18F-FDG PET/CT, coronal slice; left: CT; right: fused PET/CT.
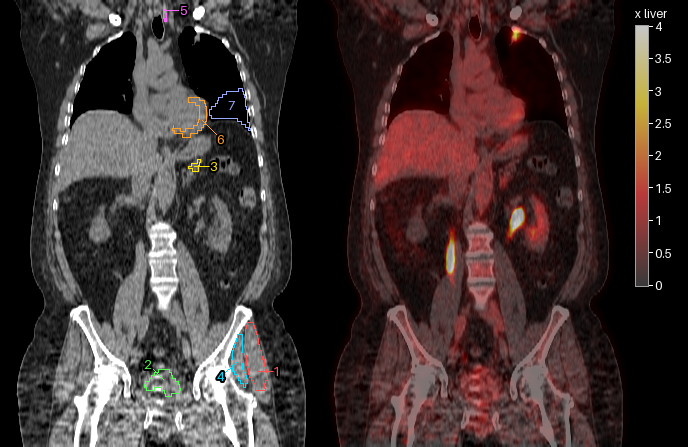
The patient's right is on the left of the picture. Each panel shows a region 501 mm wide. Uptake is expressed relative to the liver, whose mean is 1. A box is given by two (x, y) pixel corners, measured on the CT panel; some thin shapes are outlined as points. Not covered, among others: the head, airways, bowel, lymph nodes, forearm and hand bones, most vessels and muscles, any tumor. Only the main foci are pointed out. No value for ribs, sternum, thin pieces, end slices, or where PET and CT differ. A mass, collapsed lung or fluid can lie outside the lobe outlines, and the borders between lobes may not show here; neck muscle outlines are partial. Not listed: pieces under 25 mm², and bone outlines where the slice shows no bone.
The plane lies in the middle of the trunk.
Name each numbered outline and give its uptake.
1: left gluteus medius, mean uptake 0.3 times the liver's
2: urinary bladder, peak uptake 1.3 times the liver's mean
3: pancreas
4: left gluteus minimus, mean uptake 0.3 times the liver's
5: left thyroid lobe
6: myocardium, mean uptake 1.0 times the liver's
7: left lower lobe, mean uptake 0.2 times the liver's
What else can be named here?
Left adrenal gland: (182, 172)-(191, 187)
Left kidney: (205, 194)-(231, 252)
Right kidney: (89, 206)-(110, 243)
Liver: (57, 109)-(159, 190); here 1.1 times the whole liver's mean
Right lower lobe: outline (84, 100) (87, 100) (88, 103) (107, 103) (108, 106) (114, 106) (114, 108) (85, 108) (84, 112) (76, 115) (70, 124) (74, 103) (83, 103) and (118, 109)-(123, 112)
Right middle lobe: (75, 88)-(131, 112); mean uptake 0.3 times the liver's
Left upper lobe: (178, 28)-(241, 105); mean uptake 0.2 times the liver's
Right upper lobe: (81, 34)-(135, 87); mean uptake 0.2 times the liver's
Stomach: (177, 134)-(210, 162); mean uptake 0.7 times the liver's
Right thyroid lobe: (148, 9)-(151, 18)
Left atrium: (163, 91)-(184, 124) and (153, 97)-(163, 105); mean uptake 0.8 times the liver's
Right atrium: (133, 97)-(162, 130); mean uptake 0.8 times the liver's
Left ventricle: (174, 100)-(198, 130); mean uptake 1.0 times the liver's
Aorta: (157, 166)-(176, 212) and (147, 56)-(171, 80); mean uptake 0.8 times the liver's
Left iliac artery: (174, 303)-(185, 330)
Right iliac artery: (138, 325)-(146, 340) and (131, 350)-(136, 355)
Left iliac vein: (163, 309)-(176, 324) and (182, 338)-(190, 358)
Right iliac vein: (139, 303)-(151, 324)
Right external iliac vein: (132, 353)-(140, 362)
Inferior vena cava: (132, 166)-(150, 196) and (141, 128)-(157, 152); mean uptake 0.8 times the liver's
Portal and splenic vein: (187, 169)-(193, 174)
Pulmonary artery: (155, 72)-(176, 87); mean uptake 0.8 times the liver's
Right gluteus medius: (54, 325)-(78, 390); mean uptake 0.4 times the liver's
Right gluteus minimus: (78, 328)-(91, 377); mean uptake 0.3 times the liver's
Left iliopsoas: outline (180, 247) (184, 247) (187, 255) (190, 256) (201, 284) (206, 303) (206, 330) (211, 331) (214, 325) (225, 322) (230, 313) (233, 313) (231, 327) (223, 340) (204, 359) (204, 362) (195, 362) (185, 324) (178, 268); mean uptake 0.2 times the liver's
Right iliopsoas: (92, 247)-(145, 358); mean uptake 0.3 times the liver's
Left ilium and acetabulum: outline (237, 306) (245, 306) (246, 309) (250, 309) (251, 315) (245, 324) (239, 328) (228, 353) (228, 358) (226, 359) (229, 369) (228, 374) (213, 374) (209, 380) (201, 380) (198, 384) (199, 396) (198, 399) (195, 399) (192, 391) (196, 372) (199, 366) (205, 362) (205, 359) (208, 359) (220, 346) (224, 338) (227, 337) (235, 318); mean uptake 0.4 times the liver's
Left pubic bone: (174, 413)-(182, 430)
Right ilium and acetabulum: outline (78, 306) (87, 306) (88, 315) (97, 337) (114, 359) (120, 359) (120, 362) (124, 363) (130, 378) (131, 390) (129, 396) (124, 396) (123, 383) (114, 380) (113, 377) (102, 377) (101, 374) (97, 374) (95, 371) (95, 356) (91, 344) (79, 322) (75, 318) (71, 318) (70, 315) (72, 309) (77, 309); mean uptake 0.4 times the liver's
Right pubic bone: (144, 409)-(152, 427)
Left clavicle: (194, 6)-(204, 18)
Right clavicle: (110, 13)-(119, 24)
Left femur: (204, 372)-(256, 446); mean uptake 0.2 times the liver's
Right femur: (74, 372)-(120, 446); mean uptake 0.3 times the liver's
Vertebrae (parts of four levels): (153, 222)-(168, 227) and (151, 234)-(175, 255) and (151, 259)-(177, 280) and (154, 284)-(175, 305); mean uptake 0.8 times the liver's
Right ribs: (108, 31)-(121, 43) and (93, 47)-(99, 55) and (81, 66)-(84, 74) and (75, 81)-(79, 93) and (68, 103)-(72, 115) and (65, 116)-(69, 124) and (62, 134)-(66, 143) and (55, 166)-(58, 174) and (54, 200)-(56, 208)
Left ribs: (195, 28)-(208, 33) and (222, 38)-(228, 46) and (235, 53)-(240, 62) and (240, 72)-(245, 80) and (245, 91)-(249, 99) and (248, 106)-(253, 115) and (251, 125)-(256, 137) and (258, 156)-(262, 165) and (262, 191)-(264, 199)
Focal uptake in the chest, left of the midline, next to the left upper lobe and a left rib, at (194, 28)-(204, 40): peak uptake 3.1 times the liver's mean.
There is also increased uptake at (192, 206)-(207, 237) and (129, 238)-(137, 274) (brightest of these: peak over 4 x liver, where the scale ends).